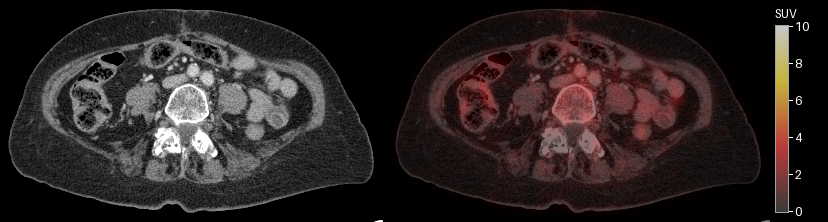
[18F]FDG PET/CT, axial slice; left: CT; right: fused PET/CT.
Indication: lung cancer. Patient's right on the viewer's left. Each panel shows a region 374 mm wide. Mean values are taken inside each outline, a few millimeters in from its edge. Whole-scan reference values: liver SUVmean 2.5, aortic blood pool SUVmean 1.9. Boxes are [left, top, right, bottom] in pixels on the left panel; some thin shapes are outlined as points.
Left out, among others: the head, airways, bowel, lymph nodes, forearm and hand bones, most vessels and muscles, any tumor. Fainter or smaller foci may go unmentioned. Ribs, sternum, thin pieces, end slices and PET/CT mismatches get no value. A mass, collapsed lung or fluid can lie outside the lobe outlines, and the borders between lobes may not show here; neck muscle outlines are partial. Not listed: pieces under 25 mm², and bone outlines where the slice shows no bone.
The slice passes through the abdomen.
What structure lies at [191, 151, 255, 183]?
Left deep back muscles, SUVmean 0.8.
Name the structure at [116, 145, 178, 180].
Right deep back muscles, SUVmean 0.7.
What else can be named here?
Right common iliac artery: [187, 65, 198, 77]
Vertebrae (parts of two levels): [165, 85, 207, 124] and [153, 128, 170, 153] and [164, 133, 180, 152] and [196, 133, 217, 155] and [194, 138, 204, 152]; SUVmean 1.8
Right psoas: [127, 85, 157, 117]; SUVmean 0.9
Left common iliac artery: [201, 71, 213, 86]
Inferior vena cava: [168, 74, 184, 86]
Left psoas: [219, 85, 244, 112]; SUVmean 1.4